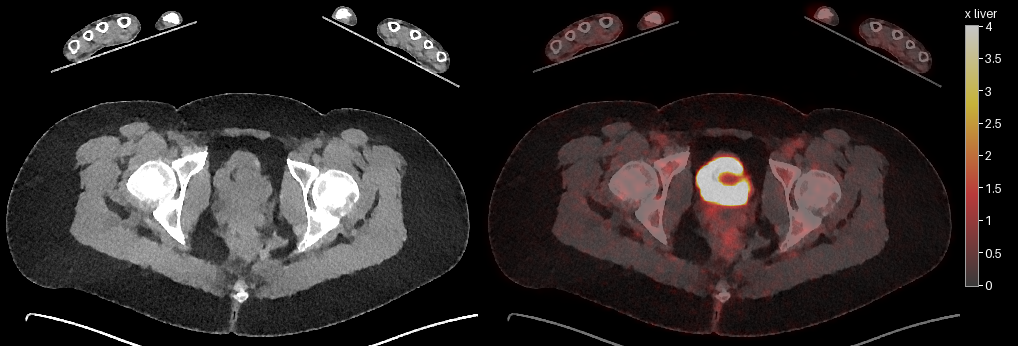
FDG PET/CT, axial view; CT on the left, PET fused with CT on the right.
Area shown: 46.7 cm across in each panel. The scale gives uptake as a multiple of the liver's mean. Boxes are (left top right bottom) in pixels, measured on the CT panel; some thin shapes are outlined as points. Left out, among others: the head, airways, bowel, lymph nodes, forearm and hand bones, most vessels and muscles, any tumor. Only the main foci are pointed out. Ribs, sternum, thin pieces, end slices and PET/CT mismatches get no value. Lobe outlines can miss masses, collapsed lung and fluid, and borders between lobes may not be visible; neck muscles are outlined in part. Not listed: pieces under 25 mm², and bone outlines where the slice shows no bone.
Pelvis.
| Structure | Location | Uptake |
|---|---|---|
| urinary bladder | (215 151 271 194) | peak above 4 times the liver's mean, the top of the scale |
| left femoral artery | (314 138 322 148) | - |
| right femoral artery | (169 132 177 140) | - |
| left femoral vein | (300 143 313 157) | - |
| right femoral vein | (177 135 187 145) | - |
| left gluteus maximus | outline 395,213 399,216 402,235 399,245 390,254 290,294 269,295 264,292 264,284 275,270 290,266 306,255 344,246 387,223 | mean uptake 0.2 times the liver's |
| right gluteus maximus | outline 84,204 107,223 152,243 171,247 210,267 216,275 216,289 206,291 180,282 165,272 84,242 78,234 | mean uptake 0.2 times the liver's |
| left gluteus medius | (355 172 396 235) | mean uptake 0.2 times the liver's |
| right gluteus medius | (81 172 120 222) | mean uptake 0.3 times the liver's |
| left gluteus minimus | outline 369,170 374,172 373,202 353,226 348,226 349,219 365,194 | mean uptake 0.2 times the liver's |
| right gluteus minimus | (109 186 130 208) | - |
| left iliopsoas | (321 139 353 166) | mean uptake 0.2 times the liver's |
| right iliopsoas | (138 132 168 154) | mean uptake 0.2 times the liver's |
| left hip bone around the acetabulum | outline 287,157 318,169 318,177 312,182 307,196 313,205 338,220 334,228 303,251 299,251 299,243 307,231 307,212 301,185 288,170 | mean uptake 0.5 times the liver's |
| right hip bone around the acetabulum | outline 204,149 208,149 205,164 186,183 178,217 183,237 183,243 179,243 159,224 153,211 178,196 178,175 170,167 172,163 | mean uptake 0.5 times the liver's |
| coccyx or lowest sacrum | (235 280 248 302) | - |
| left femur | (313 169 360 216) | mean uptake 0.3 times the liver's |
| right femur | (126 160 175 208) | mean uptake 0.4 times the liver's |